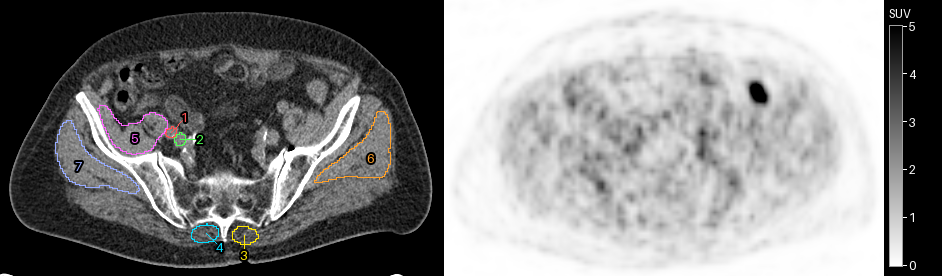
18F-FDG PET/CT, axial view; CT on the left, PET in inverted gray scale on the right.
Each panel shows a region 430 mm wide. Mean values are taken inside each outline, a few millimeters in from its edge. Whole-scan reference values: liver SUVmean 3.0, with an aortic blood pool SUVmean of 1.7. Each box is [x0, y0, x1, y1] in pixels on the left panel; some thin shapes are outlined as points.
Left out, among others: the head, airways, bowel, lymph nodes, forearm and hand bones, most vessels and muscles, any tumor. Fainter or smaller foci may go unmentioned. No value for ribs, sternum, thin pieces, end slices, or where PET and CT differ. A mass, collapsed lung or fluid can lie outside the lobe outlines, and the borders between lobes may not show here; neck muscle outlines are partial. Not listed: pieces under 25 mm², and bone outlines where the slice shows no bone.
Pelvic level.
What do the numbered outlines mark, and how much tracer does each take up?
1: right iliac artery
2: right iliac vein
3: left paraspinal muscles, mean SUV 0.8
4: right paraspinal muscles, mean SUV 0.7
5: right iliopsoas muscle, mean SUV 1.4
6: left gluteus medius, mean SUV 1.2
7: right gluteus medius, mean SUV 1.1
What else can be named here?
Left iliac artery: [277, 102, 287, 113]
Left iliac vein: [266, 129, 279, 144]
Left gluteus maximus: outline 354,182 381,183 381,193 367,204 326,214 284,238 272,236 286,217 320,189; mean SUV 0.8
Right gluteus maximus: [66, 189, 176, 239]; mean SUV 0.9
Left gluteus minimus: outline 363,102 376,106 364,133 335,159 322,162 329,152 345,141 353,127 357,108; mean SUV 1.0
Right gluteus minimus: outline 75,109 81,111 91,139 114,164 95,156 83,144 74,125 72,114; mean SUV 1.2
Left iliopsoas muscle: [282, 85, 353, 145]; mean SUV 1.5
Left iliac bone: outline 356,95 359,97 358,107 344,141 316,163 290,207 278,218 271,219 285,152 318,143 336,124 340,111; mean SUV 1.6
Right iliac bone: outline 79,92 84,92 115,148 131,155 156,154 156,164 167,180 171,202 178,212 176,222 181,227 163,218 152,207 134,174 95,142 88,117 75,97; mean SUV 1.9
Sacrum: [159, 155, 282, 241]; mean SUV 1.2
There is increased uptake outside the named organs at [306, 83, 322, 101] (peak above the display maximum of SUV 5).